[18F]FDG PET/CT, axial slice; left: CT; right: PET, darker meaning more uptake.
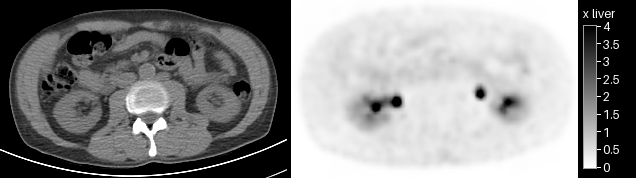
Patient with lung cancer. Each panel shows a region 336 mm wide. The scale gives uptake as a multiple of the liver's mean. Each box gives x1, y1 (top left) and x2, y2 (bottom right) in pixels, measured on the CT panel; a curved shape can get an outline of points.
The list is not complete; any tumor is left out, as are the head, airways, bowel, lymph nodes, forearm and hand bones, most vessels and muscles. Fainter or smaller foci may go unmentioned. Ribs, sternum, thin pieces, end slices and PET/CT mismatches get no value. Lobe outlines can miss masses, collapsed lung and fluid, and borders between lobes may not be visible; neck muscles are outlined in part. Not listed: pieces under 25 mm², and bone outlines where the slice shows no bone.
Abdomen.
| Structure | Location | Uptake |
|---|---|---|
| left kidney | x1=196 y1=85 x2=238 y2=121 | mean uptake 1.5 times the liver's |
| right kidney | x1=54 y1=90 x2=101 y2=132 | mean uptake 1.4 times the liver's |
| liver | x1=42 y1=50 x2=53 y2=72 | - |
| pancreas | x1=115 y1=62 x2=127 y2=68 | - |
| aorta | x1=138 y1=63 x2=155 y2=77 | mean uptake 0.8 times the liver's |
| inferior vena cava | x1=117 y1=72 x2=135 y2=85 | - |
| left deep back muscles | x1=157 y1=123 x2=207 y2=155 | mean uptake 0.4 times the liver's |
| right deep back muscles | x1=91 y1=129 x2=146 y2=159 | mean uptake 0.4 times the liver's |
| left psoas | x1=167 y1=81 x2=184 y2=114 | mean uptake 0.3 times the liver's |
| right psoas | x1=109 y1=91 x2=125 y2=121 | mean uptake 0.4 times the liver's |
| vertebrae (parts of two levels) | x1=159 y1=118 x2=167 y2=128 and x1=133 y1=119 x2=139 y2=132 and outline 141,122 149,132 153,129 156,122 162,126 162,128 151,134 155,148 154,155 149,154 151,147 150,138 143,131 137,132 137,127 | - |
On PET there is increased uptake at x1=184 y1=86 x2=194 y2=99 and x1=207 y1=96 x2=228 y2=114, in or next to the left kidney (brightest of these: peak above 4 times the liver's mean, the top of the scale). On PET there is increased uptake at x1=73 y1=95 x2=110 y2=119, in or next to the right kidney (peak above 4 times the liver's mean, the top of the scale).